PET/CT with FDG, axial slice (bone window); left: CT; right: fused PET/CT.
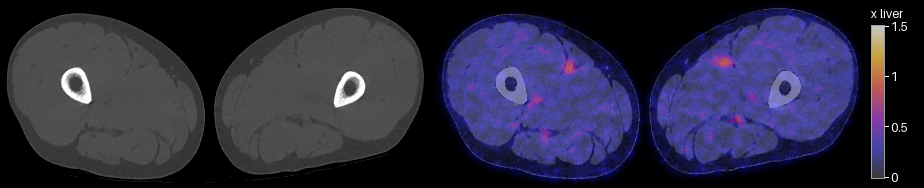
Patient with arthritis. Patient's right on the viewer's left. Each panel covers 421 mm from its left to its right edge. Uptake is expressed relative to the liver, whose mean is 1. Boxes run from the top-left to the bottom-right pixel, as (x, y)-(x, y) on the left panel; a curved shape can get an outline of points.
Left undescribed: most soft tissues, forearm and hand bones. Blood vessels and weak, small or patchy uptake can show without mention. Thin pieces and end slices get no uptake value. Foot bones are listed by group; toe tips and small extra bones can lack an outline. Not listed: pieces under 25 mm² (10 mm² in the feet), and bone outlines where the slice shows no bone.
Thigh level.
Left femur (333, 70)-(366, 107): mean uptake 0.2 times the liver's. Right femur, (60, 65)-(92, 102), mean uptake 0.2 times the liver's.